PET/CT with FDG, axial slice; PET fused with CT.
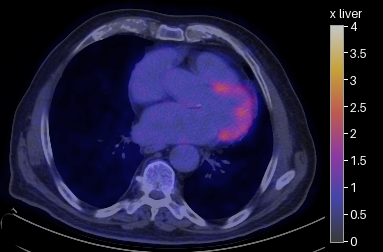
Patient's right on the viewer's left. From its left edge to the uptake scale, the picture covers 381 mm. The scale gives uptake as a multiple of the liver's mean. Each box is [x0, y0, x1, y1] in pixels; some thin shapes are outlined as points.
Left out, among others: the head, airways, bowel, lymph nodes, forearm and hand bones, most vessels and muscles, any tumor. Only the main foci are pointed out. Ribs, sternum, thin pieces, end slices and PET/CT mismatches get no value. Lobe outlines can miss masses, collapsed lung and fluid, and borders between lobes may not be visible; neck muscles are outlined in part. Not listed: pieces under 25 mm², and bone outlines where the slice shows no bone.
Chest.
Outlined structures:
- Left lower lobe: [185, 150, 266, 218]; mean uptake 0.2 times the liver's
- Right lower lobe: [49, 114, 134, 206]; mean uptake 0.3 times the liver's
- Right middle lobe: [50, 36, 149, 120]; mean uptake 0.2 times the liver's
- Left upper lobe: [230, 103, 272, 164] and [246, 69, 250, 76]; mean uptake 0.2 times the liver's
- Myocardium: [206, 83, 250, 138]; mean uptake 1.6 times the liver's
- Left atrium: [138, 102, 216, 142]; mean uptake 0.8 times the liver's
- Right atrium: [130, 49, 181, 100]; mean uptake 0.8 times the liver's
- Left ventricle: [202, 94, 233, 128]
- Right ventricle: [191, 54, 234, 85]; mean uptake 0.8 times the liver's
- Aorta: [164, 68, 195, 99] and [169, 144, 199, 172]; mean uptake 0.8 times the liver's
- Left deep back muscles: [158, 210, 187, 228]; mean uptake 0.4 times the liver's
- Right deep back muscles: [118, 207, 149, 223]; mean uptake 0.5 times the liver's
- Left scapula: [275, 171, 294, 189]
- Sternum: [156, 25, 185, 40]
- Vertebrae (parts of two levels): [126, 162, 182, 218] and [152, 207, 157, 217]; mean uptake 0.8 times the liver's
- Right ribs: [74, 33, 99, 52] and [41, 117, 52, 165] and outline 61,184 63,184 78,200 80,210 73,206 62,195 59,190 and [97, 201, 127, 216]
- Left ribs: outline 247,57 250,57 258,68 269,96 271,108 268,106 260,84 246,60 and [260, 159, 276, 192] and [181, 201, 203, 224] and [222, 210, 248, 228]